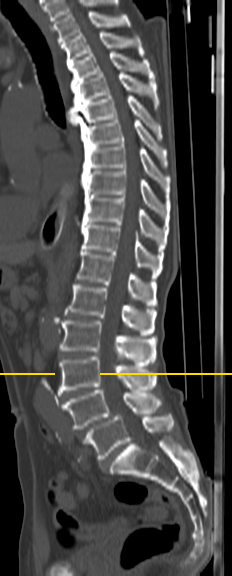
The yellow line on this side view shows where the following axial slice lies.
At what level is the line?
The line runs through the body of L3.
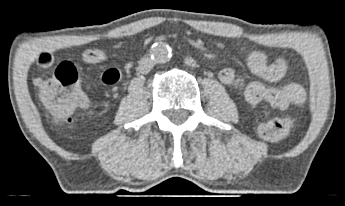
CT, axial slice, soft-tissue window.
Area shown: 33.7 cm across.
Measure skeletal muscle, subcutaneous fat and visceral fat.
Subcutaneous fat: 71 cm², mean density -79 HU
Visceral fat: 133 cm², mean density -83 HU
Skeletal muscle: 140 cm², mean density 37 HU